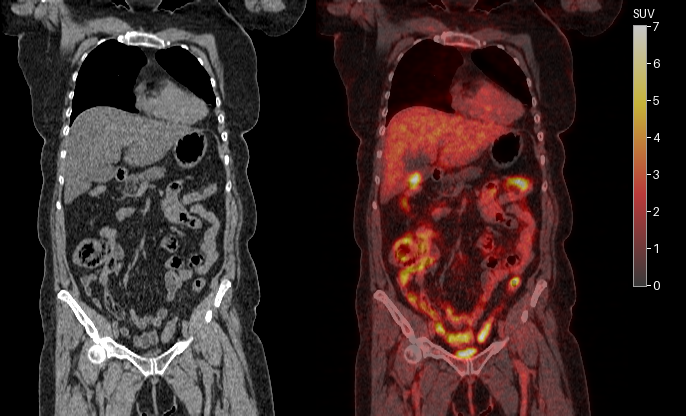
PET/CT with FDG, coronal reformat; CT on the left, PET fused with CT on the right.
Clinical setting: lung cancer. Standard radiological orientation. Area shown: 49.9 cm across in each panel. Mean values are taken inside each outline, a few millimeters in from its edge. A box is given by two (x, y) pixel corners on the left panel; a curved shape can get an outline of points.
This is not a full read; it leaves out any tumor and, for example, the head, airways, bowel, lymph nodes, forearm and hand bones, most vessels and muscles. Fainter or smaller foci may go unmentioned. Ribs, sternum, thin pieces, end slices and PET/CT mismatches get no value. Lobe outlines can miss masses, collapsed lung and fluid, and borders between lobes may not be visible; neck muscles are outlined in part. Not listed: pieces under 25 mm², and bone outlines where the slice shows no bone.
The plane lies in the front part of the trunk.
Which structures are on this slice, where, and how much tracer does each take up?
Bladder at (146, 349)-(159, 355). Gallbladder (93, 163)-(114, 181): mean SUV 1.0 outside the focus. The liver is at (63, 107)-(191, 203), mean SUV 2.5. The lower lobe of the right lung is at (70, 101)-(95, 121). Middle lobe of the right lung, (73, 82)-(135, 111), mean SUV 0.6. Upper lobe of the left lung, (155, 47)-(215, 104), mean SUV 0.2. Upper lobe of the right lung (76, 41)-(144, 85): mean SUV 0.4. Pancreas, (122, 167)-(164, 192), mean SUV 0.8. The stomach with its contents is at (173, 131)-(206, 168), mean SUV 0.2. The heart muscle is at (179, 96)-(207, 121). Right atrium, (133, 84)-(146, 111), mean SUV 1.3. The left ventricle is at (190, 103)-(201, 115). Right ventricle (146, 81)-(194, 125): mean SUV 1.9. The left external iliac or femoral artery is at (182, 320)-(187, 327). The right external iliac artery is at (112, 320)-(117, 327). Left external iliac or femoral vein at (181, 326)-(187, 336). Right external iliac or femoral vein: (113, 328)-(118, 338). Portal or splenic vein at (124, 142)-(129, 145). Right gluteus medius: (58, 315)-(65, 333). Left gluteus minimus at (222, 292)-(227, 301). Right gluteus minimus, (62, 304)-(79, 336), mean SUV 0.9. Left iliopsoas muscle, (188, 287)-(221, 364), mean SUV 1.0. Right iliopsoas muscle, (80, 304)-(111, 336) and (80, 365)-(97, 383), mean SUV 1.0. The left pubis is at outline (190, 337) (189, 344) (171, 358) (162, 374) (155, 374) (155, 356) (170, 349) (178, 341) (187, 341), mean SUV 1.3. The left iliac bone is at (214, 279)-(229, 306) and (205, 311)-(211, 321), mean SUV 1.3. The right iliac bone, acetabulum and pubis are at outline (60, 290) (67, 290) (85, 316) (92, 322) (98, 337) (109, 337) (115, 343) (134, 354) (149, 358) (152, 362) (152, 374) (144, 376) (140, 369) (126, 357) (121, 357) (120, 359) (114, 355) (108, 357) (107, 352) (98, 346) (87, 333) (85, 326) (77, 319) (70, 305) (58, 297) (57, 294), mean SUV 1.3. Right femur, (88, 343)-(105, 363), mean SUV 0.9. The sternum is at (127, 32)-(163, 48). The right ribs are at (97, 39)-(104, 44) and (81, 54)-(86, 61) and (73, 73)-(76, 80) and (69, 92)-(73, 98) and (66, 109)-(70, 115) and (63, 126)-(68, 134) and (61, 150)-(64, 156) and (59, 176)-(62, 183) and (57, 202)-(59, 207). Left ribs: (181, 45)-(187, 50) and (197, 58)-(201, 65) and (210, 79)-(213, 85) and (216, 97)-(218, 106) and (218, 114)-(222, 123) and (221, 133)-(226, 140) and (225, 156)-(227, 164) and (226, 180)-(229, 190).
A focus of increased uptake lies at the edge of the gallbladder, at (92, 172)-(103, 188); peak above the display maximum of SUV 7.
There is increased uptake outside the named organs at (192, 178)-(211, 188), (85, 266)-(99, 282), (101, 259)-(114, 269) and (194, 277)-(202, 286) (highest among them: peak above the display maximum of SUV 7). Uptake is also increased at (131, 334)-(153, 342) and (162, 324)-(173, 340) (highest among them: peak above the display maximum of SUV 7).